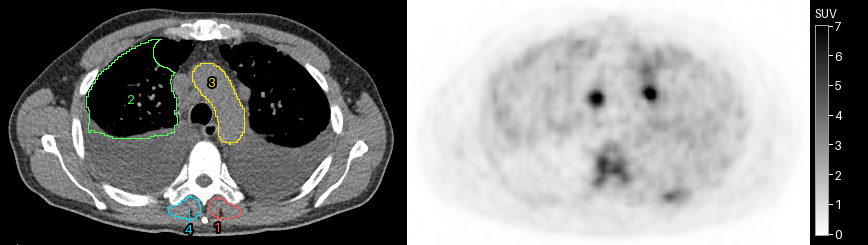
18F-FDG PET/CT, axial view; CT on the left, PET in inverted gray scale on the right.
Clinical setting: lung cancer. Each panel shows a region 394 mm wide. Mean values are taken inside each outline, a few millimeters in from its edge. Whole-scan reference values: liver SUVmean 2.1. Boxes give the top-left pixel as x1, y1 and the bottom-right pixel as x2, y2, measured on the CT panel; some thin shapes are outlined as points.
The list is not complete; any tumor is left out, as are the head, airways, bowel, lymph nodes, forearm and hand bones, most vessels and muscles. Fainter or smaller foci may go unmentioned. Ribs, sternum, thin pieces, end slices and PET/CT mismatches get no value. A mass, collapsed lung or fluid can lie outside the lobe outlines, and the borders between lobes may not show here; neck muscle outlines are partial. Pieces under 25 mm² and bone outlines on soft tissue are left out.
Chest.
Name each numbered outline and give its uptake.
1: left deep back muscles, SUVmean about 0.8
2: right upper lobe, SUVmean about 1.6, below the liver
3: aorta, SUVmean about 1.5, below the liver
4: right deep back muscles, SUVmean about 0.8
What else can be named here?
Left scapula: outline 358,141 363,141 367,149 350,161 340,183 316,205 320,196 345,172 349,154
Right scapula: outline 44,135 50,135 54,139 63,164 73,178 90,191 104,207 98,207 91,195 69,177 56,154 45,150 41,140
Sternum: x1=186 y1=20 x2=223 y2=39
Vertebra: x1=170 y1=142 x2=238 y2=204; SUVmean about 1.6 away from the focus
Right ribs: x1=80 y1=69 x2=96 y2=95 and x1=72 y1=120 x2=83 y2=158 and x1=163 y1=168 x2=186 y2=197 and x1=106 y1=186 x2=154 y2=204
Left ribs: x1=306 y1=65 x2=327 y2=90 and x1=331 y1=106 x2=341 y2=133 and outline 326,159 330,159 330,161 324,175 307,193 291,201 302,193 303,185 and x1=221 y1=166 x2=242 y2=197
A focus of increased uptake lies in the left lung field, at x1=231 y1=53 x2=255 y2=105; peak over SUV 7, where the scale ends. Focal uptake in the chest, near the midline, next to the aorta and the right upper lobe, at x1=179 y1=88 x2=198 y2=110: peak over SUV 7, where the scale ends. A focus of increased uptake lies at the edge of the spine, at x1=190 y1=156 x2=222 y2=184; peak SUV 5.8 in this picture. A focus of increased uptake lies in the chest, left of the midline, at x1=256 y1=189 x2=275 y2=201; peak SUV 4.7 in this picture. At the edge of a vertebra, degenerative change or muscle can take up FDG; infection, inflammation or a tumor can look the same.